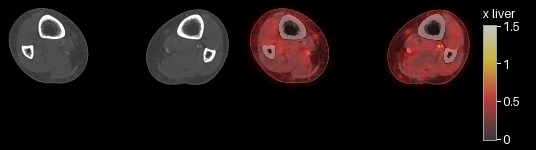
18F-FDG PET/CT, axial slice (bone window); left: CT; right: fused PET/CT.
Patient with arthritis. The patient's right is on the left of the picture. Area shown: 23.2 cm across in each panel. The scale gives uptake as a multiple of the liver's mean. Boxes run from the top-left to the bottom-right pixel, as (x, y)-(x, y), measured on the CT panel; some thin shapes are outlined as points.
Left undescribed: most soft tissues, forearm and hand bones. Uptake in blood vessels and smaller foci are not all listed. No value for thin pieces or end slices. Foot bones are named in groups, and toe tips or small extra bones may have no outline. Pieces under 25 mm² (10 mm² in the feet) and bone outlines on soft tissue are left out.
The slice passes through the lower legs.
Structures:
- Left fibula: (203, 47)-(216, 62)
- Right fibula: (21, 44)-(33, 59)
- Left tibia: (177, 13)-(204, 39); mean uptake 0.1 times the liver's
- Right tibia: (37, 13)-(64, 39); mean uptake 0.1 times the liver's